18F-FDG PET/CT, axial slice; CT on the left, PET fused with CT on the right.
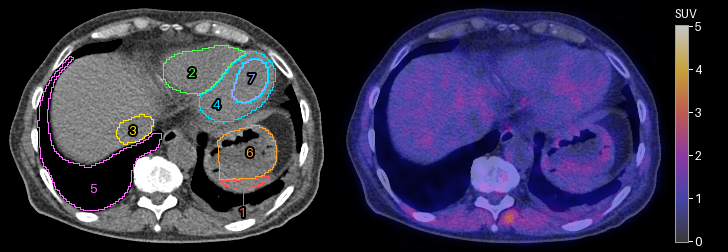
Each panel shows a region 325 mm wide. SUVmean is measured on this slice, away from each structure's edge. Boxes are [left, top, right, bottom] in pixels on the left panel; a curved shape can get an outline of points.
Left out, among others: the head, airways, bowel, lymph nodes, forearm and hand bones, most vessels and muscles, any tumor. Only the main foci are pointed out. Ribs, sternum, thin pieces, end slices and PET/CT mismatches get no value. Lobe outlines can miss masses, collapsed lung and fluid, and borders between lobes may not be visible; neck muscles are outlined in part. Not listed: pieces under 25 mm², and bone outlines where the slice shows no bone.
Lower chest and upper abdomen.
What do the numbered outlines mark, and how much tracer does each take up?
1: spleen
2: right ventricle, mean SUV 1.1, below the liver
3: IVC, mean SUV 1.0, below the liver
4: heart muscle, mean SUV 1.2, similar to the liver
5: lower lobe of the right lung, mean SUV 0.5, well below the liver
6: stomach with its contents, mean SUV 1.2, similar to the liver
7: left ventricle, mean SUV 1.3, similar to the liver
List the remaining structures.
Liver: [51, 56, 151, 161]; mean SUV 1.3
Lower lobe of the left lung: outline 202,133 207,136 207,144 200,158 200,168 214,188 243,201 241,196 254,195 276,181 282,182 281,187 256,202 250,199 229,206 221,205 218,193 216,200 210,203 191,187 199,161 197,148 and [285, 100, 301, 150]
Middle lobe of the right lung: [71, 40, 119, 58]
Upper lobe of the left lung: [286, 87, 296, 101]
Aorta: [168, 139, 196, 169]; mean SUV 0.9, below the liver
Left paraspinal muscles: [163, 210, 215, 232]; mean SUV 1.9
Right paraspinal muscles: [106, 210, 153, 227]; mean SUV 1.6
Vertebrae (parts of two levels): [134, 157, 181, 192] and [166, 196, 175, 201] and [139, 200, 176, 216]
Right ribs: [54, 48, 70, 69] and [32, 88, 42, 109] and [32, 130, 38, 150] and [40, 170, 61, 201] and [77, 213, 96, 221]
Left ribs: [272, 54, 292, 78] and [300, 100, 307, 121] and [300, 143, 307, 166] and [266, 187, 292, 213] and [225, 220, 253, 230]